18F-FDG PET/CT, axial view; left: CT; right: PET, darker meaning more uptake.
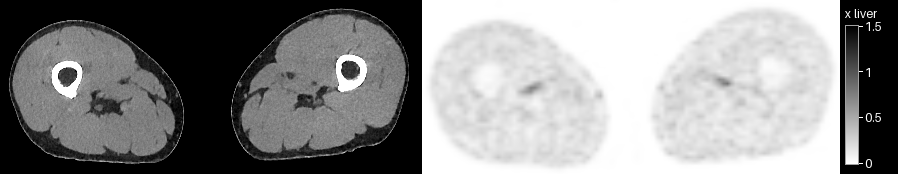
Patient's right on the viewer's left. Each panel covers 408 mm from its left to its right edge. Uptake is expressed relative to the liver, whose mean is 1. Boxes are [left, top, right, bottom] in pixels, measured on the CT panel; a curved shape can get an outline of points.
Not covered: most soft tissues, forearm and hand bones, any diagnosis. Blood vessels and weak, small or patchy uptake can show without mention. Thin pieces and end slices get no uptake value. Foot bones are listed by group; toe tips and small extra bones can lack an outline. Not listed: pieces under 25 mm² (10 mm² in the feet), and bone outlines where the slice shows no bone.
Thighs.
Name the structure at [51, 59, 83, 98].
Right femur, mean uptake 0.1 times the liver's.
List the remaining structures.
Left femur: [335, 53, 367, 90]; mean uptake 0.1 times the liver's